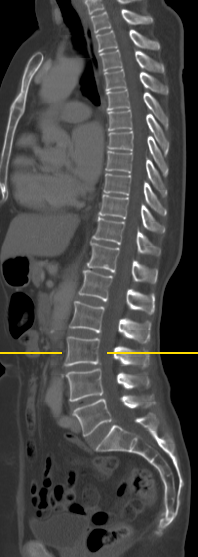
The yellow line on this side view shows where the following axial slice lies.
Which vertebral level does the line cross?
The slice is at L3.
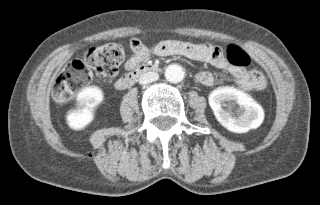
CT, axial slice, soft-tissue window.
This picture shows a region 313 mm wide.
Cross-sectional areas at the third lumbar vertebra:
Subcutaneous fat: 137 cm²
Skeletal muscle: 115 cm², mean density 24 HU
Visceral fat: 71 cm²